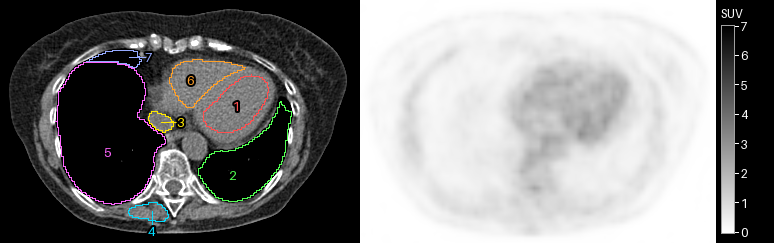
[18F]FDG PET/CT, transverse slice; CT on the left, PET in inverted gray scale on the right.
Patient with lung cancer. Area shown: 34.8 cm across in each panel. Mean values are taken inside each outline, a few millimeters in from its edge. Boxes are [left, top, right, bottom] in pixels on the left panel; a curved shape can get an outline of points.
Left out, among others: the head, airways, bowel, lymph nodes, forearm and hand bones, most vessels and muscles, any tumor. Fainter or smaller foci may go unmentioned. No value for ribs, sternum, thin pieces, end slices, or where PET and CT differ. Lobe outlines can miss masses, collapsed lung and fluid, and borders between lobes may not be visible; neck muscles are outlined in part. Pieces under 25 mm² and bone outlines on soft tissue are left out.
The slice passes through the chest.
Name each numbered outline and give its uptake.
1: left ventricle, SUVmean 2.1
2: left lower lobe, SUVmean 0.5
3: inferior vena cava
4: right deep back muscles, SUVmean 0.9
5: right lower lobe, SUVmean 0.5
6: right ventricle, SUVmean 1.8
7: right middle lobe
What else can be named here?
Left upper lobe: [280, 99, 290, 110]
Myocardium: outline 245,68 261,70 270,76 274,84 274,100 264,120 253,132 239,140 222,143 211,138 197,123 194,107 214,85; SUVmean 1.9
Right atrium: [151, 81, 185, 113]; SUVmean 1.8
Aorta: [182, 133, 207, 160]; SUVmean 1.9
Left deep back muscles: [178, 202, 225, 221]; SUVmean 1.0
Vertebrae (parts of two levels): [155, 150, 193, 195] and [162, 196, 187, 215]; SUVmean 1.7
Right ribs: [72, 50, 96, 64] and [52, 77, 64, 92] and [51, 108, 56, 124] and [55, 137, 60, 156] and [134, 176, 155, 203] and [72, 188, 104, 210]
Left ribs: [254, 56, 274, 70] and [285, 81, 294, 93] and [291, 102, 298, 115] and [288, 128, 291, 143] and [254, 171, 281, 201] and [191, 177, 217, 202]